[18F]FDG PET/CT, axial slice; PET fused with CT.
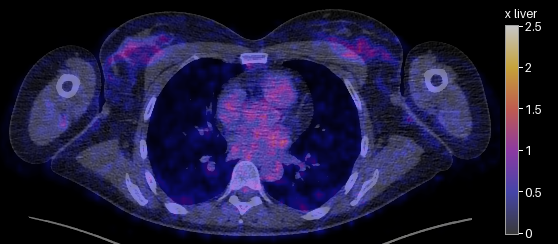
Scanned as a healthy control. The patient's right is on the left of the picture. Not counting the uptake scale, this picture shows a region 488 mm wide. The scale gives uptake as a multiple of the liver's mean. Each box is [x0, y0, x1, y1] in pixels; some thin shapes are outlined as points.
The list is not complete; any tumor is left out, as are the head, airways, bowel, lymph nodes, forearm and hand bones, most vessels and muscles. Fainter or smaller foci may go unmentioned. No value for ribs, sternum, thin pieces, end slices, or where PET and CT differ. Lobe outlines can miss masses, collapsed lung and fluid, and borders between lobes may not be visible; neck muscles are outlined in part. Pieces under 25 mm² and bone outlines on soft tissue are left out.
The slice passes through the chest.
Anatomy and uptake:
- Left lower lobe: [265, 150, 356, 210]; mean uptake 0.3 times the liver's
- Right lower lobe: [151, 142, 235, 204]; mean uptake 0.3 times the liver's
- Right middle lobe: [147, 65, 230, 159]; mean uptake 0.2 times the liver's
- Left upper lobe: [283, 61, 359, 155]; mean uptake 0.2 times the liver's
- Right upper lobe: [188, 59, 243, 75]
- Myocardium: [281, 106, 295, 121]
- Left atrium: [232, 128, 288, 157]; mean uptake 0.8 times the liver's
- Right atrium: [215, 85, 245, 125]; mean uptake 0.7 times the liver's
- Right ventricle: [255, 72, 297, 107]; mean uptake 0.8 times the liver's
- Aorta: [240, 104, 273, 130] and [260, 160, 282, 181]; mean uptake 0.8 times the liver's
- Left deep back muscles: [247, 206, 283, 224]; mean uptake 0.3 times the liver's
- Right deep back muscles: [206, 205, 237, 222]; mean uptake 0.4 times the liver's
- Left humerus: [424, 68, 447, 92]; mean uptake 0.3 times the liver's
- Right humerus: [56, 74, 79, 97]; mean uptake 0.3 times the liver's
- Left scapula: [351, 170, 378, 204]
- Right scapula: [126, 175, 146, 204]
- Sternum: [240, 52, 267, 63]
- Vertebra: [230, 162, 260, 188] and [229, 199, 260, 214]; mean uptake 0.5 times the liver's
- Right ribs: [144, 95, 155, 117] and [139, 140, 146, 156] and [146, 172, 154, 191] and [224, 186, 231, 196] and [166, 203, 187, 213]
- Left ribs: [344, 78, 360, 107] and [361, 135, 368, 154] and [346, 172, 357, 193] and [260, 189, 267, 199] and [304, 206, 329, 219]